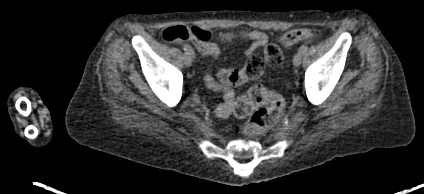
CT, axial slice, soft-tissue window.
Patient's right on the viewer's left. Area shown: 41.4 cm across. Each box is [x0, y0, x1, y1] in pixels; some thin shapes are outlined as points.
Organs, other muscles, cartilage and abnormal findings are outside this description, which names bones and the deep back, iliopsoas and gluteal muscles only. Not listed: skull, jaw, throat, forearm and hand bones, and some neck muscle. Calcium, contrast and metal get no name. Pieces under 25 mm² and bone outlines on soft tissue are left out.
Pelvis.
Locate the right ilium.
At [132, 37, 182, 106].
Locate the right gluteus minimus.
Outline 120,41 127,44 140,77 153,90 156,99 141,94 121,68 117,57.
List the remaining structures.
Left ilium: [305, 32, 350, 103]
Sacrum: [200, 140, 287, 176]
Left iliopsoas: outline 340,24 350,29 342,32 319,59 307,65 298,59 301,47 325,40
Right iliopsoas: outline 131,26 142,27 160,43 179,49 184,53 184,63 174,66 166,62 142,37 129,31
Right gluteus maximus: outline 108,98 179,130 196,144 199,156 188,156 167,143 118,125 106,111 104,104
Left gluteus minimus: outline 358,38 367,41 359,71 334,96 351,62 352,49
Right gluteus medius: [103, 49, 137, 105]
Left gluteus maximus: outline 372,98 377,101 373,116 307,151 292,153 294,144 320,121 344,114
Left gluteus medius: outline 369,43 376,46 379,58 379,77 370,96 325,114 326,107 365,72 365,49